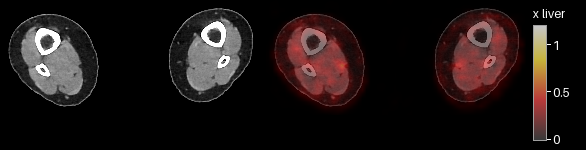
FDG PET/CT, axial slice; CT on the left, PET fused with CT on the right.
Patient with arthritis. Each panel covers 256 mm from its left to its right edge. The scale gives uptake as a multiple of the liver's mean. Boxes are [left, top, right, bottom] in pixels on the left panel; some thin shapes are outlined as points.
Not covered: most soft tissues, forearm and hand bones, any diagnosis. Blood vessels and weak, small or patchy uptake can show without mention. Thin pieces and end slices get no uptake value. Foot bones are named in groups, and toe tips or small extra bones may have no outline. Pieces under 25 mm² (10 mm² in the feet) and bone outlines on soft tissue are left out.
Lower legs.
Left fibula: [219, 55, 230, 68]. Right fibula: [36, 63, 49, 76]. Left tibia [202, 21, 227, 47]: mean uptake 0.1 times the liver's. Right tibia, [34, 28, 59, 54], mean uptake 0.1 times the liver's.